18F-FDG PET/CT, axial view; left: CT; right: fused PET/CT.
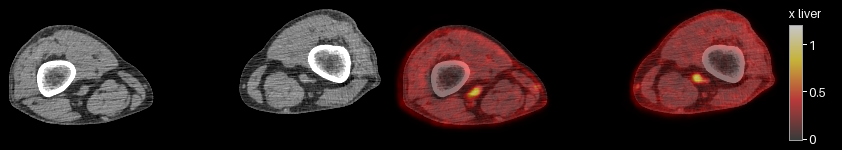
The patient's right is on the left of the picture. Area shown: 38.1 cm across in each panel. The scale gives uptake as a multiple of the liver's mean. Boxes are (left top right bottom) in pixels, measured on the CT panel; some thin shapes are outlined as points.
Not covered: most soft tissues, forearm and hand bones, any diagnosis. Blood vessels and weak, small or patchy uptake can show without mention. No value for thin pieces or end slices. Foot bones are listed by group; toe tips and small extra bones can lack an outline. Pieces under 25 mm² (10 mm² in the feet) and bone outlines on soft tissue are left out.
The slice passes through the thighs.
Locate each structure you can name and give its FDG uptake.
Left femur (308 45 350 82): mean uptake 0.1 times the liver's. The right femur is at (37 60 75 96), mean uptake 0.1 times the liver's.